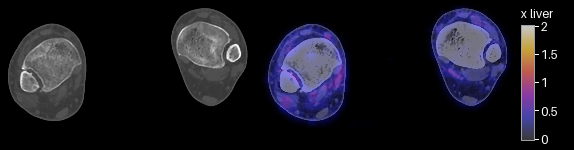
FDG PET/CT, axial slice (bone window); CT on the left, PET fused with CT on the right.
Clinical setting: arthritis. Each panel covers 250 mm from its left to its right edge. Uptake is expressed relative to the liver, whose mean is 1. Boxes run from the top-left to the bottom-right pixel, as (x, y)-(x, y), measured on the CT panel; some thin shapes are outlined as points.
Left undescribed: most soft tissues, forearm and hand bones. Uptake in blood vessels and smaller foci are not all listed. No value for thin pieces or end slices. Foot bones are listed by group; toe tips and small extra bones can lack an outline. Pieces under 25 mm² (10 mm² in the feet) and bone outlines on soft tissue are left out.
Ankle or foot level.
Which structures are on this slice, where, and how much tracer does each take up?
Left fibula, (225, 42)-(240, 61), mean uptake 0.1 times the liver's. Right fibula (19, 69)-(39, 91): mean uptake 0.2 times the liver's. Left tibia (175, 21)-(231, 68): mean uptake 0.1 times the liver's. Right tibia, (22, 38)-(81, 91), mean uptake 0.1 times the liver's.